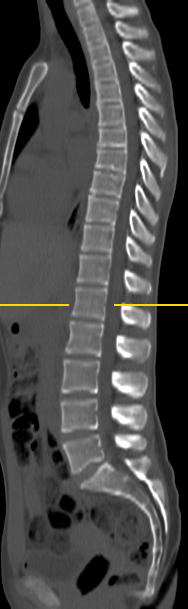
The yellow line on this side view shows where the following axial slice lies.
The slice is at L1.
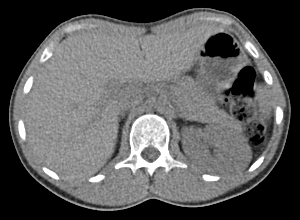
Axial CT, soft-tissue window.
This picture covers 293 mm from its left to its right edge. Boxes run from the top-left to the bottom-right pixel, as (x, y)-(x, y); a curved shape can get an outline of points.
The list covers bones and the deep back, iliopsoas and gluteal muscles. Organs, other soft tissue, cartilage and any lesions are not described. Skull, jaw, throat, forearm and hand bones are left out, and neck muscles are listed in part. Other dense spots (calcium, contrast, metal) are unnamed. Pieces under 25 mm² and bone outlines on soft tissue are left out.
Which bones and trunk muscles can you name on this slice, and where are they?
[{"structure": "L1 vertebra", "location": "(115, 115)-(185, 174)"}, {"structure": "left 8th rib", "location": "(246, 44)-(257, 56)"}, {"structure": "left 9th rib", "location": "(264, 72)-(271, 82)"}, {"structure": "left 10th rib", "location": "(276, 107)-(282, 122)"}, {"structure": "left 11th rib", "location": "(250, 157)-(263, 169)"}, {"structure": "left 12th rib", "location": "(204, 175)-(218, 180)"}, {"structure": "right 8th rib", "location": "(41, 50)-(51, 60)"}, {"structure": "right 9th rib", "location": "(24, 77)-(32, 91)"}, {"structure": "right 10th rib", "location": "(19, 120)-(25, 137)"}, {"structure": "right 11th rib", "location": "(42, 167)-(57, 177)"}, {"structure": "right 12th rib", "location": "(89, 175)-(103, 180)"}, {"structure": "left deep back muscles", "location": "(155, 167)-(214, 199)"}, {"structure": "right deep back muscles", "location": "(83, 170)-(146, 199)"}, {"structure": "left psoas", "location": "(173, 130)-(177, 151)"}, {"structure": "right psoas", "location": "(123, 143)-(125, 151)"}]